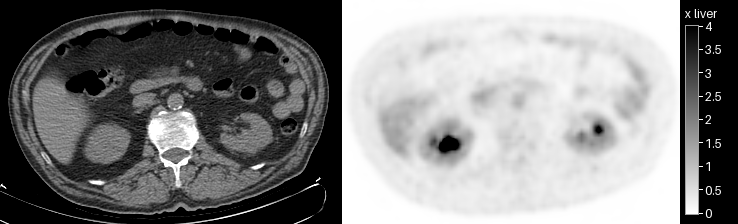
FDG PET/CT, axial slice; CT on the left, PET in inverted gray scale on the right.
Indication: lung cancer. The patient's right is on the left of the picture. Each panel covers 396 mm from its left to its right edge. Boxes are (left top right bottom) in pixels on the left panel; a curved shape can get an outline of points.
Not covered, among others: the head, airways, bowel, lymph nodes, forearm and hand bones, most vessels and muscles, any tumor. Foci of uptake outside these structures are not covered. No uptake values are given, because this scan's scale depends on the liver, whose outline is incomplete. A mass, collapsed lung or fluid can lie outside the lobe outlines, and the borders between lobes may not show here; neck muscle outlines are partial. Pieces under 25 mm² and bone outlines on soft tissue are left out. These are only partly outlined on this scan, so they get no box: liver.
Abdominal level.
| Structure | Location |
|---|---|
| left kidney | (220 112 272 152) |
| right kidney | (86 143 88 158) |
| aorta | (166 93 183 108) |
| inferior vena cava | (133 93 154 106) |
| left deep back muscles | (182 163 247 197) |
| right deep back muscles | (110 170 172 202) |
| left psoas | (199 142 206 150) |
| right psoas | (144 145 152 156) |
| vertebra | (150 124 197 153) and outline 161,158 174,164 188,158 186,163 181,165 178,169 179,186 176,185 176,175 173,168 171,166 165,166 |
| right ribs | (41 152 49 162) and (90 181 103 184) |
| left ribs | (301 123 307 135) and (252 163 263 169) |